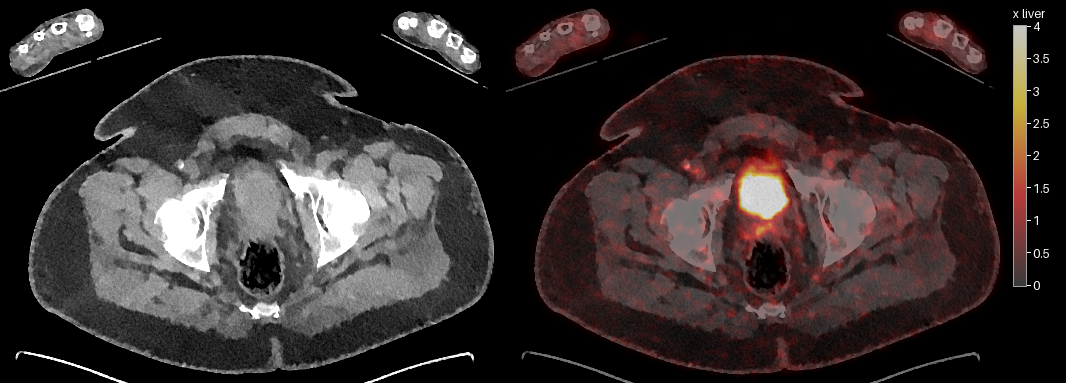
FDG PET/CT, axial slice; CT on the left, PET fused with CT on the right.
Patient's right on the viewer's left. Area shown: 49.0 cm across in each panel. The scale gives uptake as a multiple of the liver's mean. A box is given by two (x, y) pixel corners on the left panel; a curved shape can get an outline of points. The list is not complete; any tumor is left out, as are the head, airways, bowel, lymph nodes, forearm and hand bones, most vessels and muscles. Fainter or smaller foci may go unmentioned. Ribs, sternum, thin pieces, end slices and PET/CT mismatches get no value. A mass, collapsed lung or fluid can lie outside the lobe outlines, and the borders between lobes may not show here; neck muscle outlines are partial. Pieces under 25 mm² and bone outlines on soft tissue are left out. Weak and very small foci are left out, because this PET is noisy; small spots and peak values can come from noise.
Pelvic level.
On this slice:
Urinary bladder: (234, 162)-(281, 211); peak over 4 x liver, where the scale ends
Left femoral artery: (333, 150)-(346, 158)
Right femoral artery: (176, 159)-(184, 169)
Left femoral vein: (316, 152)-(332, 169); mean uptake 0.9 times the liver's
Right femoral vein: (185, 161)-(200, 178)
Left gluteus maximus: (293, 238)-(444, 332); mean uptake 0.2 times the liver's
Right gluteus maximus: (93, 258)-(241, 335); mean uptake 0.2 times the liver's
Left gluteus medius: (384, 233)-(410, 252)
Right gluteus medius: (84, 193)-(133, 261); mean uptake 0.3 times the liver's
Right gluteus minimus: outline (128, 219) (133, 219) (138, 229) (160, 247) (164, 255) (156, 255) (128, 237) (125, 232) (125, 222); mean uptake 0.2 times the liver's
Left iliopsoas: (344, 155)-(377, 185); mean uptake 0.3 times the liver's
Right iliopsoas: (144, 169)-(181, 192); mean uptake 0.2 times the liver's
Left hip bone around the acetabulum: outline (274, 158) (282, 160) (298, 175) (337, 183) (337, 190) (328, 199) (320, 200) (317, 208) (329, 223) (353, 232) (356, 240) (344, 253) (319, 268) (320, 234) (311, 201) (291, 190) (271, 164); mean uptake 0.4 times the liver's
Right hip bone around the acetabulum: outline (225, 174) (228, 176) (224, 194) (211, 206) (208, 214) (204, 244) (208, 271) (202, 271) (177, 260) (168, 253) (166, 244) (187, 237) (196, 225) (194, 214) (182, 204) (183, 195) (216, 185); mean uptake 0.4 times the liver's
Coccyx or lowest sacrum: (242, 303)-(277, 316)
Left femur: (323, 186)-(373, 234); mean uptake 0.2 times the liver's
Right femur: (154, 198)-(199, 245); mean uptake 0.2 times the liver's
There is increased uptake at (250, 227)-(258, 234) (peak uptake 2.5 times the liver's mean).